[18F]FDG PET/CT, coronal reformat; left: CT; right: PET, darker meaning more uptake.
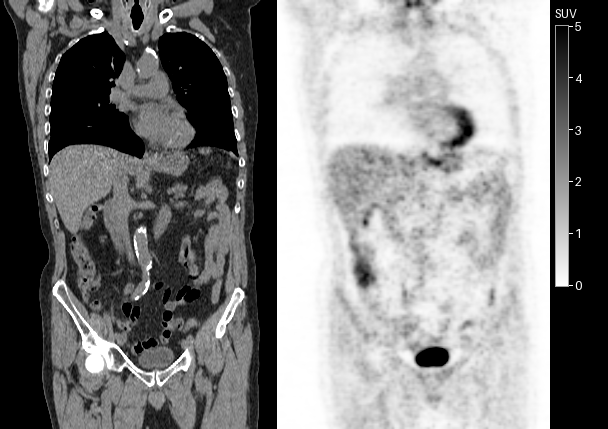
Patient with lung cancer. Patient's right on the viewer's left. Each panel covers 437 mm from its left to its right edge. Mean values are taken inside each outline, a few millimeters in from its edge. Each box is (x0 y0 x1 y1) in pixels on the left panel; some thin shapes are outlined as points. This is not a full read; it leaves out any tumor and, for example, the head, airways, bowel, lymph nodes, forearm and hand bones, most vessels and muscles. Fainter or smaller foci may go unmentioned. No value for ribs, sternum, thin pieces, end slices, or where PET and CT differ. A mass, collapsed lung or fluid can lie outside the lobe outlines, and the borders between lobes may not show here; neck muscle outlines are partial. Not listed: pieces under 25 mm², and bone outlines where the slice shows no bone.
The plane lies in the middle of the trunk.
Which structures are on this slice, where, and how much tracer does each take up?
| Structure | Location | Uptake |
|---|---|---|
| urinary bladder | (139 347 172 368) | peak over SUV 5, where the scale ends |
| liver | (48 144 125 233) and (128 157 136 173) | SUVmean about 1.8 |
| left lower lobe | (189 94 237 154) | SUVmean about 0.3, well below the liver |
| right lower lobe | (48 105 143 158) | SUVmean about 0.2, well below the liver |
| right middle lobe | (51 96 125 123) | SUVmean about 0.3, well below the liver |
| left upper lobe | (159 32 227 117) | SUVmean about 0.3, well below the liver |
| right upper lobe | (51 32 123 98) | SUVmean about 0.3, well below the liver |
| pancreas | (173 184 186 198) | SUVmean about 1.6, similar to the liver |
| stomach | (150 150 188 175) | SUVmean about 2.4, above the liver |
| left thyroid lobe | (136 7 151 35) | SUVmean about 1.4, below the liver |
| right thyroid lobe | (122 11 135 35) | SUVmean about 2.1, above the liver |
| myocardium | outline 175,112 187,114 194,126 195,136 184,147 164,147 159,141 181,141 187,134 184,124 177,117 172,117 | SUVmean about 4.3, well above the liver |
| left atrium | (138 103 171 140) | SUVmean about 1.4, below the liver |
| right atrium | (134 129 138 134) | - |
| left ventricle | (161 118 186 141) | SUVmean about 1.7, similar to the liver |
| aorta | (133 225 150 263) and (136 52 158 78) | SUVmean about 1.2, below the liver |
| left external iliac artery | (187 335 193 342) | - |
| right iliac artery | (131 268 147 299) | SUVmean about 1.0, below the liver |
| right external iliac artery | (115 332 118 338) | - |
| left external iliac or femoral vein | (180 339 193 351) | - |
| left femoral vein | (196 373 200 379) | - |
| right external iliac vein | (117 333 126 346) | - |
| inferior vena cava | (112 155 132 259) | SUVmean about 1.4, below the liver |
| portal and splenic vein | (166 187 172 194) | - |
| pulmonary artery | (131 73 167 96) | SUVmean about 1.2, below the liver |
| right gluteus medius | (51 309 64 359) | SUVmean about 0.8 |
| left gluteus minimus | (234 307 240 319) and (230 328 234 334) | - |
| right gluteus minimus | (61 305 76 351) | SUVmean about 1.1 |
| left iliopsoas | (195 298 228 372) | SUVmean about 0.8 |
| right iliopsoas | outline 68,290 87,311 100,317 106,315 109,318 111,328 110,342 100,338 100,335 82,317 71,301 and (82 377 101 391) | SUVmean about 0.9 |
| left pubic bone | outline 186,348 190,356 186,370 178,370 161,385 158,385 156,379 157,371 163,371 169,367 | SUVmean about 1.5 |
| left ilium | outline 238,287 243,295 232,316 226,322 223,334 217,338 215,332 220,318 227,310 227,305 235,288 | SUVmean about 1.3 |
| right hip bone | outline 58,279 64,281 70,301 95,334 103,341 114,343 135,367 145,373 152,373 152,385 149,387 128,368 123,368 122,370 108,368 103,357 90,353 82,347 82,335 73,318 64,305 53,295 53,287 | SUVmean about 1.2 |
| left clavicle | (159 9 171 23) | SUVmean about 1.1 |
| right clavicle | (91 7 101 18) | SUVmean about 0.5 |
| right femur | (85 354 103 374) | SUVmean about 0.7 |
| right humerus | (38 0 52 12) | - |
| right ribs | (89 28 102 35) and (68 39 78 46) and (56 54 60 61) and (49 73 53 80) and (46 88 50 96) and (45 105 50 115) and (45 124 48 134) and (44 141 47 153) and (44 165 47 175) and (46 193 52 201) | - |
| left ribs | (166 26 180 31) and (195 34 203 40) and (213 49 219 57) and (223 67 228 74) and (228 88 232 96) and (231 107 237 117) and (234 129 238 140) and (239 157 243 166) and (238 180 242 186) and (235 202 238 211) | - |
A focus of increased uptake lies in the lower neck, near the midline, at (127 0 146 8); peak SUV 4.8 in this picture. A focus of increased uptake lies in the lower neck or upper chest, left of the midline, next to the left thyroid lobe, at (149 21 154 23); peak SUV 2.9 in this picture.
Further areas of uptake in the abdomen or pelvis: (83 270 91 282); peak SUV 4.7 in this picture.